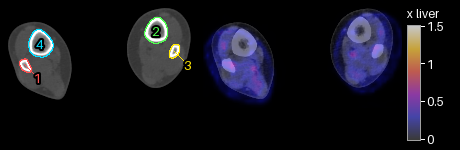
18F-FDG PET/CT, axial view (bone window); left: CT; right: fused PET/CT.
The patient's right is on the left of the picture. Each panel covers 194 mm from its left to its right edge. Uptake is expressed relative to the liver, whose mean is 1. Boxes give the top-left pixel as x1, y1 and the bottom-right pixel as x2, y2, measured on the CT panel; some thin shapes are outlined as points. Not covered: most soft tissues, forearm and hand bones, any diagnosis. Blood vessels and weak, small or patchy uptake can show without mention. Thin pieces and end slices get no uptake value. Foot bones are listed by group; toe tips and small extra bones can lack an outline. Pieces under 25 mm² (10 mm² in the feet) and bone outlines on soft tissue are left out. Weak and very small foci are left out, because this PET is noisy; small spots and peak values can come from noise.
Lower legs.
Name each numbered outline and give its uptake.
1: right fibula
2: left tibia, mean uptake 0.1 times the liver's
3: left fibula
4: right tibia, mean uptake 0.1 times the liver's